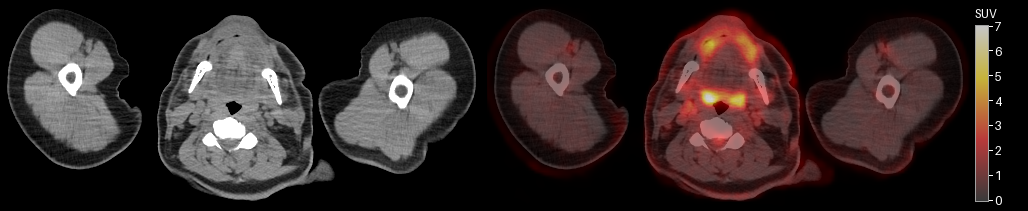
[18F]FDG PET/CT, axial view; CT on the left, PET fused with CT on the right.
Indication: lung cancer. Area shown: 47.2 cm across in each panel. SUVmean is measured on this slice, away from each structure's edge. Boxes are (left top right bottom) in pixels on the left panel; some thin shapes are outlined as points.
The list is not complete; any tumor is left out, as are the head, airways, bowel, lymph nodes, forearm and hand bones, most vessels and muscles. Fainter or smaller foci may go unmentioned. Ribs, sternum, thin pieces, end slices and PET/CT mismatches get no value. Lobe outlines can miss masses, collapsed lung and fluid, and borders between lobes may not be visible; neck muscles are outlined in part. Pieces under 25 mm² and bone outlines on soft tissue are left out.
Level of the middle cervical spine.
Left humerus (390 74 412 107): SUVmean 0.9. Right humerus, (59 63 81 95), SUVmean 0.7. Cervical vertebrae (parts of two levels) at (215 118 241 137) and (215 129 221 135) and (244 133 255 141) and (204 134 213 139) and (204 138 219 146) and (238 139 255 148).
There is a focus of increased uptake at the level of the middle of the neck, near the midline, in front of the spine (peak above SUV 7, the top of the scale), at (213 89 258 107). There is a focus of increased uptake at the level of the middle of the neck, over 4 cm in front of the spine, near the midline (peak SUV 5.1 in this picture), at (213 35 233 55). A focus of increased uptake lies at the level of the middle of the neck, over 4 cm in front of the spine, at (248 33 269 60); peak SUV 4.2 in this picture.